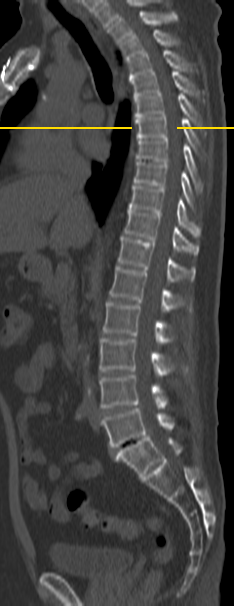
Sagittal CT along the spine; the yellow line, broken over the vertebra, marks the level of the next picture.
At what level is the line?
The slice is at T7.
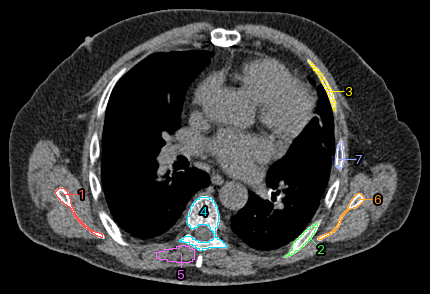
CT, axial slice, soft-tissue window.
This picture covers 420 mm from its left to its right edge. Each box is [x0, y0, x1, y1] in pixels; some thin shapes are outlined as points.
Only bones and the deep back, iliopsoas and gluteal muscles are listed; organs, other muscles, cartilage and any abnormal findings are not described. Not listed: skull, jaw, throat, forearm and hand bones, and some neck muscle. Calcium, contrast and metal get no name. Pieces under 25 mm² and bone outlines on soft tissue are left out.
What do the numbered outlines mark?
1: right scapula
2: left 7th rib
3: left 4th rib
4: T7 vertebra
5: right deep back muscles
6: left scapula
7: left 5th rib
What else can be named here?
Part of T6: [196, 254, 202, 265]
Left 6th rib: [326, 182, 337, 207]
Right 4th rib: [98, 71, 123, 116]
Right 5th rib: [90, 135, 98, 162]
Right 6th rib: [90, 172, 100, 199]
Right 7th rib: [101, 214, 126, 244]
Sternum: [210, 28, 239, 46]
Left deep back muscles: [206, 249, 243, 268]